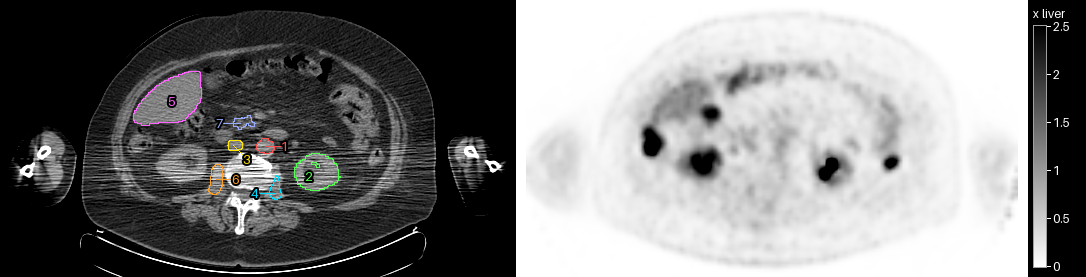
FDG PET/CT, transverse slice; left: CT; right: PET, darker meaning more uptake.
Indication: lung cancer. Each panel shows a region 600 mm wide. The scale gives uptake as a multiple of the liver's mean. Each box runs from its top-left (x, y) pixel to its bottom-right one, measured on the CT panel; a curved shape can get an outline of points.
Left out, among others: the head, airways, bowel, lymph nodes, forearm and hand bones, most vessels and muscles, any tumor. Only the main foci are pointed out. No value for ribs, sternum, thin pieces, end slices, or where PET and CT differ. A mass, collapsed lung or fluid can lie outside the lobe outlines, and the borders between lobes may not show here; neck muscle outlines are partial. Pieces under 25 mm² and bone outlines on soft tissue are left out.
The slice passes through the abdomen.
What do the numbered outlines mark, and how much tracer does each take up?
1: aorta, about 0.9 x liver
2: left kidney, about 1.8 x liver
3: IVC
4: left psoas muscle
5: liver, here 1.1 times the whole liver's mean
6: right psoas muscle, about 0.5 x liver
7: pancreas
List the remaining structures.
Gallbladder: (207, 77) to (211, 85)
Right kidney: (156, 144) to (205, 182); about 1.9 x liver
Left paraspinal muscles: (247, 208) to (296, 234); about 0.4 x liver
Right paraspinal muscles: (184, 204) to (234, 230); about 0.4 x liver
Vertebrae (parts of two levels): (228, 174) to (252, 188) and (231, 197) to (255, 233) and (254, 198) to (259, 208)
On PET there is increased uptake at (302, 157) to (323, 180), in or next to the left kidney (peak above the display maximum of 2.5 x liver). On PET there is increased uptake at (174, 150) to (200, 175), in or next to the right kidney (peak above the display maximum of 2.5 x liver).
There is increased uptake outside the named organs at (369, 157) to (381, 168) (peak above the display maximum of 2.5 x liver). Uptake is also increased at (128, 128) to (145, 155) and (187, 108) to (201, 119) (highest among them: peak above the display maximum of 2.5 x liver).